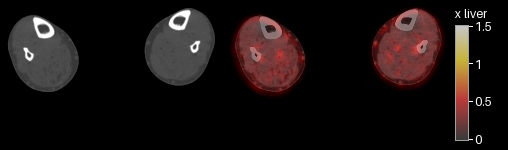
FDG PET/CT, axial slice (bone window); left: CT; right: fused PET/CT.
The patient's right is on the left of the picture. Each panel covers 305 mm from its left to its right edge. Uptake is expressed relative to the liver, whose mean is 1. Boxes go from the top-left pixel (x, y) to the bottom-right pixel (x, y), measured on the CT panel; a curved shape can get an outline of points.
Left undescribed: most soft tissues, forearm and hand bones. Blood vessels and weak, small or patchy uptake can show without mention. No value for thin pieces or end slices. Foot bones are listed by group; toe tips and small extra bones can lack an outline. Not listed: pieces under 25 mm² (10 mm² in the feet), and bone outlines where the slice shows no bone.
Lower legs.
Outlined structures:
- Left fibula: (190, 40) to (199, 52)
- Right fibula: (23, 47) to (33, 61)
- Left tibia: (168, 9) to (190, 31); mean uptake 0.1 times the liver's
- Right tibia: (32, 16) to (54, 39); mean uptake 0.1 times the liver's